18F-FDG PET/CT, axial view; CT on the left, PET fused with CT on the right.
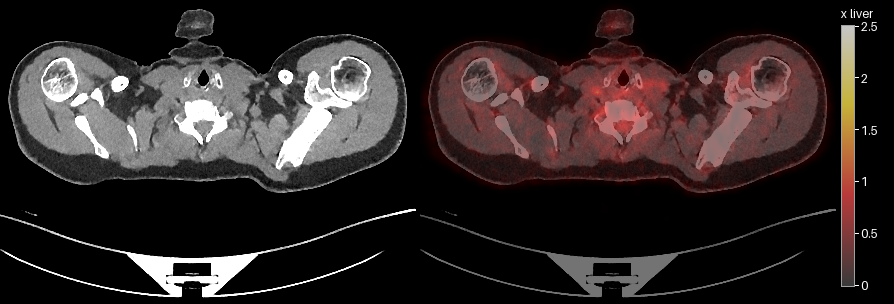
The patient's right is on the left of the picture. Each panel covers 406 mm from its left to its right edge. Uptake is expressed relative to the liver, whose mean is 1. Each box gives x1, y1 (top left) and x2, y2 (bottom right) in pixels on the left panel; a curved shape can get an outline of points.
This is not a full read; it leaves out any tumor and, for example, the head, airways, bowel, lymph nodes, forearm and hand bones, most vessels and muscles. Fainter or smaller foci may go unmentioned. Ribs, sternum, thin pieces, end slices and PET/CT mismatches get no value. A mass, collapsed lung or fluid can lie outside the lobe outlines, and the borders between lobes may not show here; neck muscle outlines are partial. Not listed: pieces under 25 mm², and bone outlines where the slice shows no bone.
The slice passes through the lower neck.
Outlined structures:
- Left deep back muscles (part): x1=210 y1=131 x2=238 y2=155; mean uptake 0.4 times the liver's
- Right deep back muscles (part): x1=167 y1=131 x2=195 y2=155; mean uptake 0.4 times the liver's
- Left clavicle: x1=278 y1=69 x2=291 y2=82
- Right clavicle: x1=112 y1=75 x2=130 y2=89
- Left humerus: x1=330 y1=57 x2=369 y2=100; mean uptake 0.2 times the liver's
- Right humerus: x1=40 y1=57 x2=78 y2=102; mean uptake 0.1 times the liver's
- Left scapula: outline 312,70 319,73 317,83 321,90 331,87 353,103 333,113 333,119 296,168 286,166 280,169 278,161 289,148 289,141 299,133 296,140 300,144 309,131 304,124 312,112 306,99 307,78; mean uptake 0.3 times the liver's
- Right scapula: x1=65 y1=80 x2=104 y2=111 and outline 79,115 88,116 94,137 110,155 108,160 100,157 91,139 77,126 76,118; mean uptake 0.3 times the liver's
- Cervical vertebrae (parts of two levels): x1=185 y1=99 x2=212 y2=109 and x1=174 y1=107 x2=232 y2=143